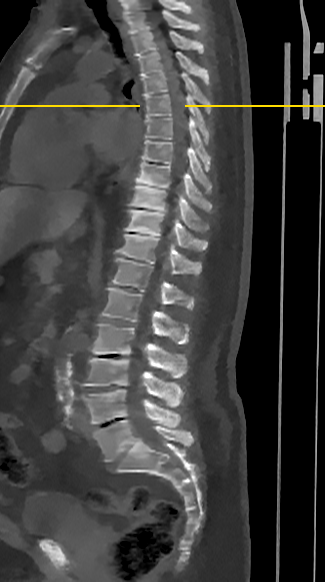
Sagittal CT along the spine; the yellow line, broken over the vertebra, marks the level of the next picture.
The slice is at T5.
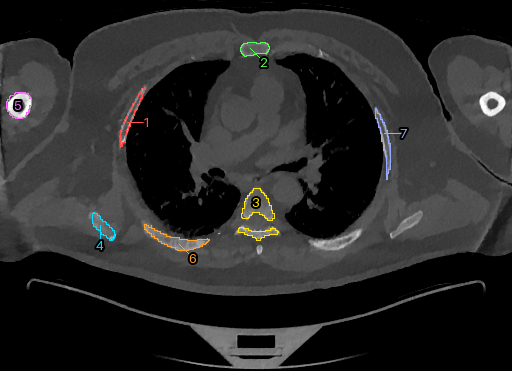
Transverse CT slice, bone window.
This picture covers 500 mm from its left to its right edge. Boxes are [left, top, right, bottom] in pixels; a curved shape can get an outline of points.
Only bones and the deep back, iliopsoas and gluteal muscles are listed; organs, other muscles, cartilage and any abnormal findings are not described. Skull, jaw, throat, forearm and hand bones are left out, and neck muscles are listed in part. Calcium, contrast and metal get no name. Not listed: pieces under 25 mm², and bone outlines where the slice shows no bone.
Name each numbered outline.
1: right 4th rib
2: sternum
3: T5 vertebra
4: right scapula
5: right humerus
6: right 5th rib
7: left 4th rib
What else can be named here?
Part of T4: [256, 247, 261, 254]
Left 5th rib: [308, 230, 360, 250]
Left humerus: [480, 90, 507, 115]
Left scapula: [391, 212, 423, 237]
Left deep back muscles: [264, 237, 299, 263]
Right deep back muscles: [214, 236, 253, 258]